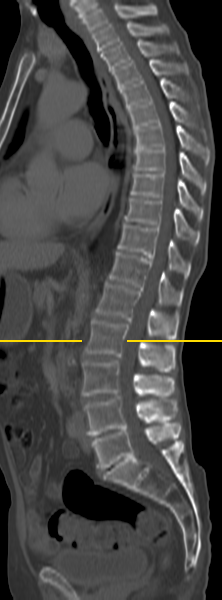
The yellow line on this side view shows where the following axial slice lies.
The line crosses the L2 vertebral body.
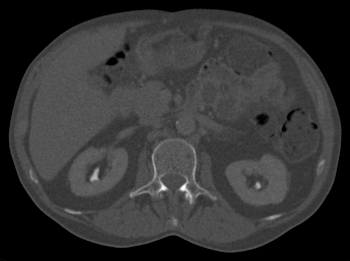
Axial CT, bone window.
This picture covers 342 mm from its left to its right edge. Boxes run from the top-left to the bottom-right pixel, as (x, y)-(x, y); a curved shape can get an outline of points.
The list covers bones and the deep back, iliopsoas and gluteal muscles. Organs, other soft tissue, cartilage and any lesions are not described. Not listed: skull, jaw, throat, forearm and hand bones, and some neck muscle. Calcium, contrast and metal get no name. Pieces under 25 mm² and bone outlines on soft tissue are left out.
L2: outline (165, 139) (183, 139) (194, 147) (195, 183) (215, 196) (215, 200) (199, 193) (190, 203) (188, 194) (178, 190) (187, 179) (174, 172) (160, 177) (167, 190) (161, 190) (157, 195) (144, 192) (130, 196) (155, 175) (151, 154). The left rib 11 is at (318, 159)-(324, 172). The left rib 12 is at (265, 214)-(281, 218). The right rib 11 is at (30, 170)-(37, 183). The right rib 12 is at (65, 208)-(80, 213). The left paraspinal muscles are at (182, 201)-(249, 240). The right paraspinal muscles are at (96, 199)-(167, 235). Left psoas muscle at (202, 154)-(210, 183). The right psoas muscle is at (138, 153)-(147, 181).